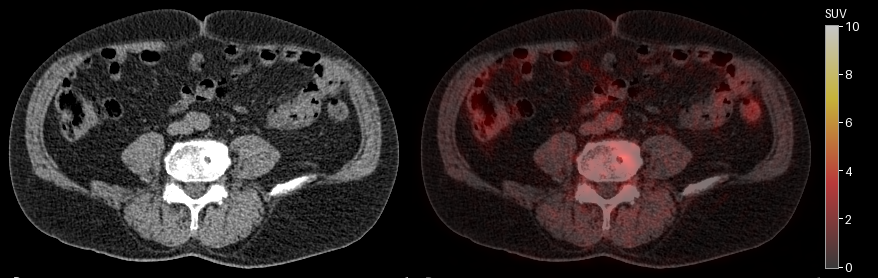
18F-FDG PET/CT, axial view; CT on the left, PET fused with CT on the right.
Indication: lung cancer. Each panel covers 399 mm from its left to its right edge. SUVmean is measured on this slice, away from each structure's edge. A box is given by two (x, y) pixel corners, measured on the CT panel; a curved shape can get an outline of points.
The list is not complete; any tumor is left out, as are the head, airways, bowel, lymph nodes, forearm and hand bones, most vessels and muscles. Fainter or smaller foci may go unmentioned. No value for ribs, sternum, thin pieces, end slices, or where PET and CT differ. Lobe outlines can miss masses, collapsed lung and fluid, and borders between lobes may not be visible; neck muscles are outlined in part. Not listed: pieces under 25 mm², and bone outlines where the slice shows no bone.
Level of the iliac crests.
The left common iliac artery is at (197, 115)-(208, 129). Right common iliac artery: (185, 112)-(197, 123). The right common iliac vein is at (169, 124)-(180, 132). Left paraspinal muscles (201, 195)-(264, 245): mean SUV 1.0. Right paraspinal muscles (126, 198)-(188, 241): mean SUV 0.8. Left psoas muscle (234, 135)-(274, 175): mean SUV 0.8. Right psoas muscle (128, 133)-(162, 175): mean SUV 0.8. Left iliac bone: (268, 175)-(316, 195). Vertebrae (parts of two levels), (166, 141)-(228, 181) and (163, 185)-(173, 198) and (212, 185)-(227, 197) and outline (175, 189) (194, 201) (213, 189) (220, 196) (220, 203) (212, 200) (201, 206) (197, 212) (197, 226) (191, 229) (191, 209) (182, 201) (168, 201) (168, 196), mean SUV 1.6.